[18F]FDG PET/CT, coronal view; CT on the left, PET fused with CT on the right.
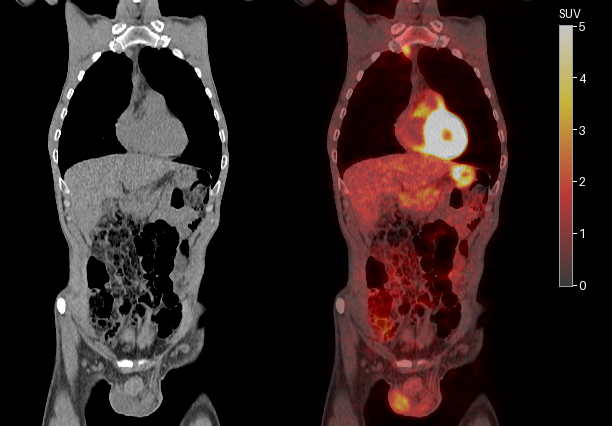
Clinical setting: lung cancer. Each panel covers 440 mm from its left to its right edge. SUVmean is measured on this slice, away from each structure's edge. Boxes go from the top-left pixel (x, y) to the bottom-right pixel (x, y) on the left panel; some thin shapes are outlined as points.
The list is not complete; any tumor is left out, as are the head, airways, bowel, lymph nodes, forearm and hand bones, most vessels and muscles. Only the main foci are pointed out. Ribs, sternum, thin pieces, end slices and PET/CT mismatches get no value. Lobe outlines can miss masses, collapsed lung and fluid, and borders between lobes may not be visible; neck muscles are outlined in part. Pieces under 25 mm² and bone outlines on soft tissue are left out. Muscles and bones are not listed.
The plane lies in the front part of the trunk.
[{"structure": "gallbladder", "location": "(101, 197) to (115, 213)", "uptake": "SUVmean 1.1"}, {"structure": "liver", "location": "(64, 152) to (178, 232)", "uptake": "SUVmean 1.6"}, {"structure": "left lower lobe", "location": "(175, 148) to (220, 181)", "uptake": "SUVmean 0.3"}, {"structure": "right lower lobe", "location": "(59, 145) to (125, 175)", "uptake": "SUVmean 0.3"}, {"structure": "right middle lobe", "location": "(59, 105) to (124, 147)", "uptake": "SUVmean 0.3"}, {"structure": "left upper lobe", "location": "(139, 47) to (220, 157)", "uptake": "SUVmean 0.3"}, {"structure": "right upper lobe", "location": "(70, 53) to (131, 106)", "uptake": "SUVmean 0.4"}, {"structure": "pancreas", "location": "(129, 191) to (159, 215)", "uptake": "SUVmean 1.7"}, {"structure": "stomach", "location": "(172, 165) to (195, 187) and (134, 186) to (150, 200)", "uptake": "SUVmean 4.1"}, {"structure": "myocardium", "location": "(151, 114) to (189, 157)", "uptake": "above SUV 5, the top of the scale"}, {"structure": "right atrium", "location": "(115, 105) to (135, 147)", "uptake": "SUVmean 1.4"}, {"structure": "left ventricle", "location": "(160, 122) to (184, 151)", "uptake": "above SUV 5, the top of the scale"}, {"structure": "right ventricle", "location": "(134, 98) to (167, 153)", "uptake": "SUVmean 3.8"}, {"structure": "aorta", "location": "(132, 75) to (137, 91)"}, {"structure": "pulmonary artery", "location": "(146, 90) to (164, 100)", "uptake": "SUVmean 1.9"}]
Focal uptake in the chest, right of the midline, next to the sternum, at (124, 47) to (130, 53): peak SUV 4.2 in this picture.